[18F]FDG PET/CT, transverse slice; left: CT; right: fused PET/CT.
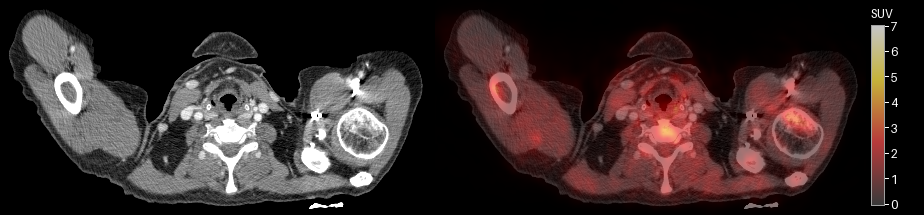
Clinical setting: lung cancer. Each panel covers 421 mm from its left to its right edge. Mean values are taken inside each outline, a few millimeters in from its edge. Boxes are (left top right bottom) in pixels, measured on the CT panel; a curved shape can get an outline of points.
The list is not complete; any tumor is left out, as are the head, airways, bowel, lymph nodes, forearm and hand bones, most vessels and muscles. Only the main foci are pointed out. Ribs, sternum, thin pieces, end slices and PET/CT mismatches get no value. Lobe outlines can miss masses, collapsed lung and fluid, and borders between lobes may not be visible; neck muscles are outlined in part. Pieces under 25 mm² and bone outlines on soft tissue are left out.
Lower neck.
Left deep back muscles (part), (238 159 263 185), SUVmean 1.5. Right deep back muscles (part) (193 159 222 181): SUVmean 0.9. The left clavicle is at (301 144 330 172), SUVmean 1.6. The left humerus is at (337 107 387 159), SUVmean 1.4. Right humerus (55 71 81 114): SUVmean 1.7. Left scapula at (351 171 371 186) and (316 129 325 150). Cervical vertebrae (parts of two levels): (206 119 256 141) and outline 206,142 216,145 226,158 234,158 244,145 257,142 257,148 244,151 232,167 231,177 236,191 226,191 229,167 217,152 203,148.
A focus of increased uptake lies in the lower neck, near the midline, next to the spine, at (221 104 244 124); peak SUV 3.1 in this picture. Focal uptake in the lower neck, near the midline, next to the spine, at (236 136 243 143): peak SUV 3.0 in this picture. At the edge of a vertebra, degenerative change or muscle can take up FDG; infection, inflammation or a tumor can look the same.